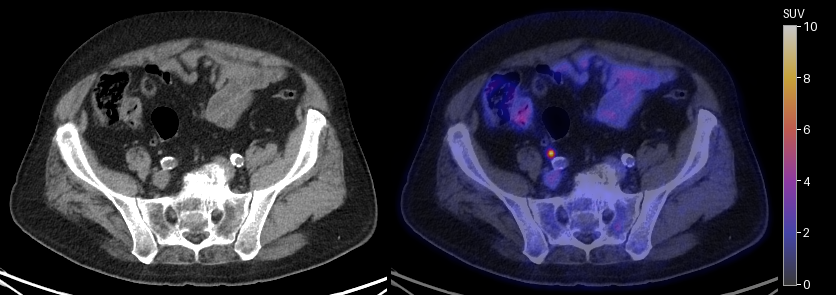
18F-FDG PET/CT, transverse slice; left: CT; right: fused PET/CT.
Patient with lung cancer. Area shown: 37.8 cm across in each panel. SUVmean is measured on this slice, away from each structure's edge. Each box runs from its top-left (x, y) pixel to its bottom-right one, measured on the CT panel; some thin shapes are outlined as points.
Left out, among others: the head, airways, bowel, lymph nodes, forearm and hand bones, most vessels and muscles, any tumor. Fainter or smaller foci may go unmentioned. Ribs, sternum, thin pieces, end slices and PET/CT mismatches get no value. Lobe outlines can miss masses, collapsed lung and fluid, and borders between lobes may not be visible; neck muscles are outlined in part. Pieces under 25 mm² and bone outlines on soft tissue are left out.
The slice passes through the pelvis.
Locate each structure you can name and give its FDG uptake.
Left iliac artery at (230, 154) to (243, 167). Right iliac artery at (161, 157) to (175, 168). Left iliac vein at (215, 157) to (235, 179). The right iliac vein is at (152, 170) to (169, 187). The left deep back muscles are at (204, 248) to (230, 263), SUVmean 0.8. The right deep back muscles are at (161, 246) to (191, 264), SUVmean 0.8. The left gluteus maximus is at (263, 234) to (305, 257), SUVmean 0.7. Right gluteus maximus (100, 239) to (129, 260): SUVmean 0.6. The left gluteus medius is at (265, 142) to (342, 238), SUVmean 1.0. Right gluteus medius, outline (51, 164) (58, 166) (74, 187) (120, 217) (129, 239) (122, 242) (93, 221) (68, 217) (50, 205) (44, 184) (46, 170), SUVmean 0.6. Left gluteus minimus at (295, 169) to (314, 184). Right gluteus minimus: (66, 170) to (90, 189). Left iliopsoas (245, 117) to (307, 188): SUVmean 0.6. Right iliacus (85, 150) to (135, 194): SUVmean 0.6. Right psoas (127, 149) to (150, 176): SUVmean 0.7. The left ilium is at outline (310, 110) (317, 111) (325, 119) (317, 138) (316, 159) (307, 171) (275, 196) (260, 230) (259, 249) (250, 259) (243, 259) (235, 251) (235, 242) (250, 212) (253, 194) (284, 177) (298, 160) (306, 140), SUVmean 1.4. Right ilium, outline (68, 122) (75, 126) (83, 155) (95, 175) (113, 191) (134, 198) (139, 216) (156, 246) (148, 263) (133, 254) (133, 238) (121, 212) (100, 190) (76, 175) (64, 159) (55, 138) (58, 129), SUVmean 1.4. Sacrum (138, 175) to (250, 256): SUVmean 1.7.
Further areas of uptake in the abdomen or pelvis: (156, 149) to (163, 157); peak SUV 9.2 in this picture.